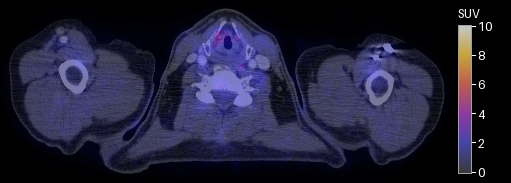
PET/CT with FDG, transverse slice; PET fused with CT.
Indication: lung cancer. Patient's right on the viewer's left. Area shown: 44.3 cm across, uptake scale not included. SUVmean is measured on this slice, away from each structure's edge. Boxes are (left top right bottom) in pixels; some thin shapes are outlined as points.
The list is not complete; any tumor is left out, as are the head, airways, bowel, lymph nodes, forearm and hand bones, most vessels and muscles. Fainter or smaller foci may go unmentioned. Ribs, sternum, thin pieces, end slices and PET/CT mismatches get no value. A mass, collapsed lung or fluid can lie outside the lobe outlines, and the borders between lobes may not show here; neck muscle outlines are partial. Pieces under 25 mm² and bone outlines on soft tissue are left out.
The slice passes through the lower neck.
Left deep back muscles (part) (229 109 255 136): SUVmean 0.9. Right deep back muscles (part) (188 108 213 133): SUVmean 1.0. Left humerus, (365 70 392 105), SUVmean 1.2. Right humerus (59 60 88 94): SUVmean 1.1. Cervical vertebrae (parts of two levels), (193 71 253 102) and (237 94 250 99) and (234 98 250 105), SUVmean 1.8.
Focal uptake in the lower neck, near the midline, in front of the spine, at (214 31 225 44): peak SUV 3.5 in this picture.